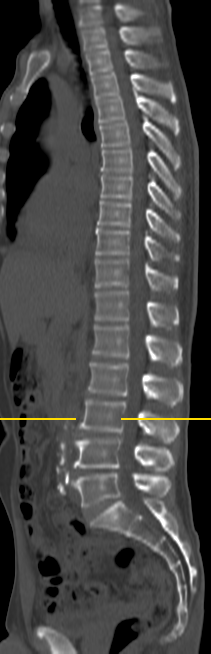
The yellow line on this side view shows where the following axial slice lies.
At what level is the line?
The line runs through the body of L3.
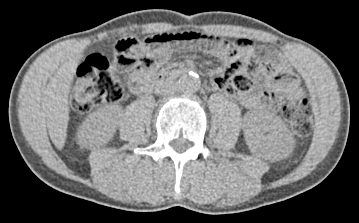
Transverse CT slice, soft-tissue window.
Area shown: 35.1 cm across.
Cross-sectional areas at the third lumbar vertebra:
Subcutaneous fat: 65 cm²
Visceral fat: 48 cm²
Skeletal muscle: 180 cm², mean density 37 HU